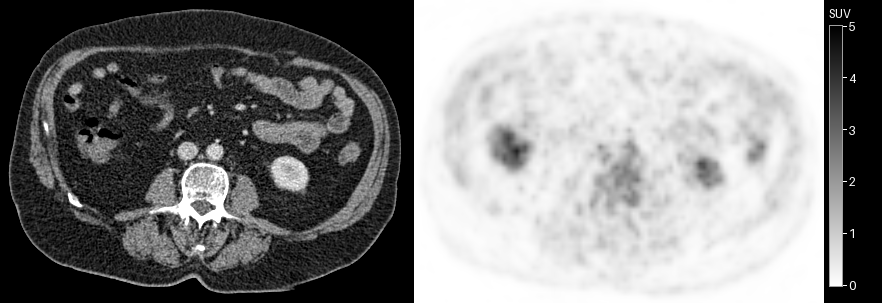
18F-FDG PET/CT, transverse slice; left: CT; right: PET, darker meaning more uptake.
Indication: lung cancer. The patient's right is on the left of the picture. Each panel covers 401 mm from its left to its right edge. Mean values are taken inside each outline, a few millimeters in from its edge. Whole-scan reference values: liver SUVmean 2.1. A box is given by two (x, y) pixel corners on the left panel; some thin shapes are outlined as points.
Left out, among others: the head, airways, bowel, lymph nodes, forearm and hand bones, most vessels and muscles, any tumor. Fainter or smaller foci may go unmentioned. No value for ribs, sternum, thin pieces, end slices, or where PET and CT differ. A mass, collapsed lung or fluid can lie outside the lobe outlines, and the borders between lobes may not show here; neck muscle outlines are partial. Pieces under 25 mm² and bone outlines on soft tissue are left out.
The slice passes through the abdomen.
Anatomy and uptake:
- Left kidney: (271, 156)-(307, 190); SUVmean 2.3, similar to the liver
- Aorta: (207, 143)-(223, 159); SUVmean 1.8, similar to the liver
- Inferior vena cava: (177, 142)-(198, 159); SUVmean 1.4, below the liver
- Left deep back muscles: (207, 226)-(264, 268); SUVmean 0.6
- Right deep back muscles: (127, 219)-(193, 264); SUVmean 0.7
- Left psoas: (231, 176)-(256, 213); SUVmean 0.8
- Right psoas: (148, 169)-(173, 204); SUVmean 0.7
- Vertebra: (160, 163)-(232, 226); SUVmean 1.8
- Right rib: (68, 192)-(81, 205)